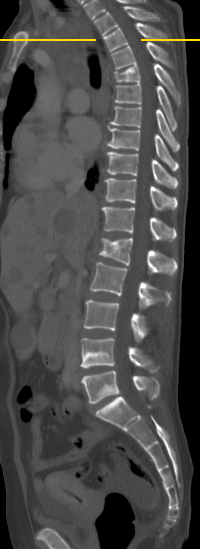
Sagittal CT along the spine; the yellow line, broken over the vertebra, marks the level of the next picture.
The slice is at T4.
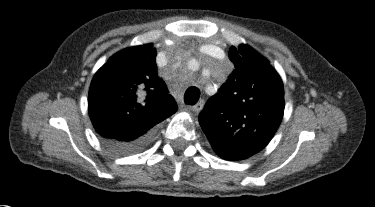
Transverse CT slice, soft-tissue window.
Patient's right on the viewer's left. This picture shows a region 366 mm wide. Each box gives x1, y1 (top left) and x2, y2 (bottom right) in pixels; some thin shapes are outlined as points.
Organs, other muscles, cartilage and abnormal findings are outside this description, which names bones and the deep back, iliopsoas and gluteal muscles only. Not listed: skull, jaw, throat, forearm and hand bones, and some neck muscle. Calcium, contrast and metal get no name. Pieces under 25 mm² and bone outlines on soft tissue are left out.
[{"structure": "T4", "location": "x1=165 y1=114 x2=195 y2=139 and x1=173 y1=162 x2=181 y2=179"}, {"structure": "part of T5", "location": "x1=148 y1=154 x2=161 y2=164 and x1=196 y1=157 x2=209 y2=167 and x1=185 y1=147 x2=195 y2=153 and x1=164 y1=145 x2=172 y2=153"}, {"structure": "left rib 2", "location": "x1=275 y1=62 x2=285 y2=79"}, {"structure": "left rib 3", "location": "x1=284 y1=103 x2=291 y2=119"}, {"structure": "left rib 4", "location": "x1=267 y1=134 x2=280 y2=153"}, {"structure": "left rib 5", "location": "outline 197,141 208,154 226,162 248,165 248,167 243,170 233,170 212,166 198,151"}, {"structure": "right rib 1", "location": "x1=132 y1=37 x2=140 y2=44"}, {"structure": "right rib 2", "location": "x1=93 y1=57 x2=104 y2=71"}, {"structure": "right rib 3", "location": "x1=81 y1=97 x2=86 y2=113"}, {"structure": "right rib 4", "location": "x1=85 y1=129 x2=98 y2=148"}, {"structure": "right rib 5", "location": "outline 161,139 160,146 145,161 131,164 118,164 116,162 118,159 147,151"}, {"structure": "sternum", "location": "x1=166 y1=20 x2=217 y2=36"}, {"structure": "left scapula", "location": "outline 302,131 312,132 314,136 303,141 289,161 269,172 262,184 252,181 243,183 246,177 260,177 282,164 294,152"}, {"structure": "right scapula", "location": "outline 57,117 64,119 71,138 79,151 91,160 100,171 109,176 99,176 95,167 75,150 68,134 50,124 50,119"}, {"structure": "left paraspinal muscles", "location": "x1=182 y1=162 x2=209 y2=181"}, {"structure": "right paraspinal muscles", "location": "x1=147 y1=160 x2=174 y2=178"}]